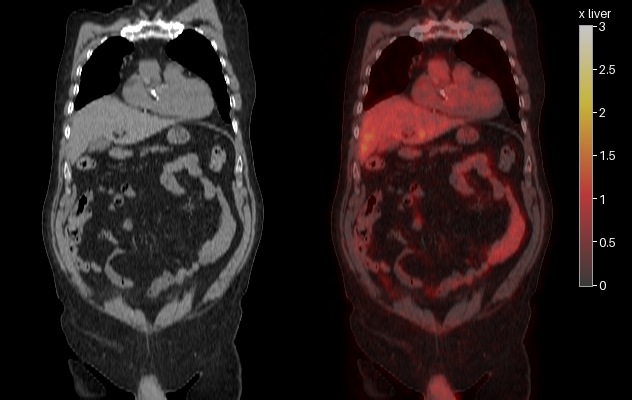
FDG PET/CT, coronal reformat; left: CT; right: fused PET/CT.
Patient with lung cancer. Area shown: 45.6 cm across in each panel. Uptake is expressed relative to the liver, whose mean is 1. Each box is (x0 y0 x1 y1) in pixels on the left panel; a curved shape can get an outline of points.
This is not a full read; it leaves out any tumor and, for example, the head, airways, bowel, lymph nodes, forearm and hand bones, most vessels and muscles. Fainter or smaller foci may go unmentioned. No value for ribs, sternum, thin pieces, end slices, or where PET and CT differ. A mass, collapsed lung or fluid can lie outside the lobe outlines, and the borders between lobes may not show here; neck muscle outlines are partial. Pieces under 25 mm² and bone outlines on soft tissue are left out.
The plane lies in the front part of the trunk.
The gallbladder is at (89 137 108 152), about 0.7 x liver. Liver (67 97 174 161): here 1.0 times the whole liver's mean. Lower lobe of the right lung at (75 91 102 108). Middle lobe of the right lung, (78 78 117 93), about 0.2 x liver. Upper lobe of the left lung, outline 182,31 197,31 213,47 215,55 219,59 221,74 225,81 225,93 228,94 228,102 230,103 228,106 228,118 230,121 222,118 218,108 218,100 215,99 215,91 212,90 210,81 206,80 205,77 201,77 192,68 188,68 187,65 182,65 181,61 166,52 168,44 171,41 175,41, about 0.2 x liver. Upper lobe of the right lung, (81 37 132 80), about 0.2 x liver. The pancreas is at (139 147 167 155). Stomach with its contents, (168 125 189 143) and (115 150 130 158), about 0.5 x liver. Heart muscle, (170 78 214 121), about 0.6 x liver. The right atrium is at (122 75 150 108), about 0.7 x liver. Left ventricle (182 84 209 115): about 0.6 x liver. The right ventricle is at (148 72 186 118), about 0.7 x liver. Aorta (138 62 160 83): about 0.9 x liver. Portal or splenic vein at (117 131 123 133). Pulmonary artery at (166 66 178 71). Sternum: (133 19 169 40). Right ribs at (101 37 105 43) and (87 50 91 58) and (77 66 80 74) and (74 84 77 93) and (68 103 72 111) and (65 128 69 136) and (64 162 69 177). Left ribs at (196 28 202 33) and (212 41 216 49) and (220 56 225 65) and (225 75 228 83) and (230 97 234 108) and (232 122 236 130) and (237 156 242 168).